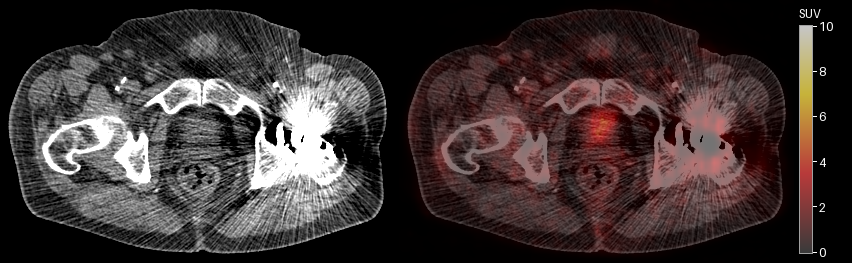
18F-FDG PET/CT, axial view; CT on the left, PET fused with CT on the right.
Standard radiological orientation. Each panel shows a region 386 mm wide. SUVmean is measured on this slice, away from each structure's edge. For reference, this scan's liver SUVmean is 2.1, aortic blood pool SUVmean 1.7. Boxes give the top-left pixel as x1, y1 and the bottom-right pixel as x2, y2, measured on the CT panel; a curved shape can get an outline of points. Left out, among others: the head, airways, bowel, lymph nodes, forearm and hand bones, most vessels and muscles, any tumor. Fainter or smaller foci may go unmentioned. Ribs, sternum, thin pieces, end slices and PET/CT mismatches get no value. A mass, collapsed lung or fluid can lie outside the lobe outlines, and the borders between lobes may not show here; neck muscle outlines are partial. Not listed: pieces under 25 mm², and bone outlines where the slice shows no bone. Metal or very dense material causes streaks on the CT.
The slice passes through the pelvis.
On this slice:
- Left femoral artery: x1=274 y1=83 x2=279 y2=88
- Right femoral artery: x1=116 y1=78 x2=124 y2=90
- Left femoral vein: x1=263 y1=85 x2=273 y2=94
- Right femoral vein: x1=126 y1=80 x2=139 y2=91
- Left gluteus maximus: x1=222 y1=192 x2=330 y2=236; SUVmean 0.7
- Right gluteus maximus: x1=51 y1=177 x2=179 y2=233; SUVmean 0.6
- Right iliopsoas: x1=86 y1=86 x2=110 y2=110; SUVmean 0.8
- Left hip bone: x1=252 y1=123 x2=308 y2=189; SUVmean 1.2
- Left pubic bone: x1=203 y1=79 x2=263 y2=121; SUVmean 1.3
- Right ischium: x1=114 y1=133 x2=150 y2=184; SUVmean 1.0
- Right pubic bone: x1=148 y1=79 x2=199 y2=113; SUVmean 1.2
- Left femur: x1=289 y1=121 x2=341 y2=184; SUVmean 0.8
- Right femur: x1=42 y1=113 x2=124 y2=174; SUVmean 0.8
There is increased uptake at x1=197 y1=117 x2=209 y2=135 (peak SUV 4.5 in this picture).